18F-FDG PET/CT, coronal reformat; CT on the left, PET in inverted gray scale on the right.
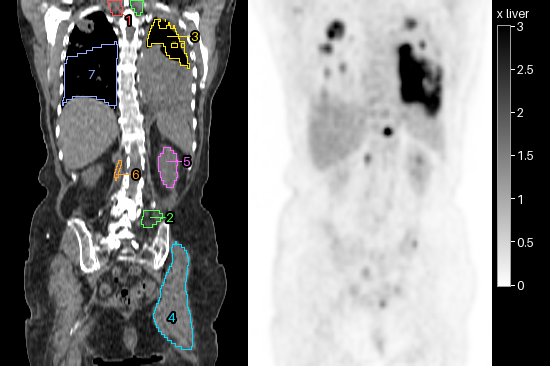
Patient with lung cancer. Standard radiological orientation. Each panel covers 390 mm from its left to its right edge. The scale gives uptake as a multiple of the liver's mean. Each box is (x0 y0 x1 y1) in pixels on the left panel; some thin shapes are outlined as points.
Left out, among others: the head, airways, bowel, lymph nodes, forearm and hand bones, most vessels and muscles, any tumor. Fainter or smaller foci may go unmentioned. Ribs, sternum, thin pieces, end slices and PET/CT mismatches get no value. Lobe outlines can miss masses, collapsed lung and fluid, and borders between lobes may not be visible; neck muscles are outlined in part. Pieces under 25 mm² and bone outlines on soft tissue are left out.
The plane lies in the back part of the trunk.
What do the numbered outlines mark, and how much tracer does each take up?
1: right paraspinal muscles, about 0.4 x liver
2: left paraspinal muscles, about 0.2 x liver
3: upper lobe of the left lung
4: left gluteus maximus, about 0.2 x liver
5: left kidney
6: right psoas muscle
7: lower lobe of the right lung, about 0.5 x liver away from the focus
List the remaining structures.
Right kidney: (81 166 102 184)
Liver: (59 97 117 168); mean uptake on this slice 1.0 times the whole liver's mean
Upper lobe of the right lung: (67 13 114 55); about 0.4 x liver outside the focus
Spleen: (157 113 191 152); about 0.8 x liver
Aorta: (138 53 150 102)
Right gluteus maximus: (47 257 87 359); about 0.3 x liver
Right gluteus medius: (61 228 78 262); about 0.3 x liver
Left iliac bone: (153 222 168 268); about 0.6 x liver
Right iliac bone: (67 219 96 271); about 0.6 x liver
Right ischium: (75 322 78 327)
Sacrum: (118 244 157 268) and (93 235 119 268) and (132 241 137 246); about 0.5 x liver
Right clavicle: (61 0 71 2)
Left scapula: outline 185,13 198,13 198,30 201,38 201,43 206,50 206,77 203,81 203,87 200,87 204,74 204,63 200,49 199,34 194,22 191,21 190,18 185,18
Right scapula: (45 6 69 49); about 0.4 x liver
Vertebrae (parts of 17 levels): (124 0 127 5) and (123 9 134 18) and (131 16 143 24) and (114 19 126 27) and (122 28 127 43) and (131 28 137 43) and (120 44 136 58) and (119 56 135 68) and (118 69 135 80) and (118 81 134 93) and (118 91 137 105) and (119 106 142 121) and (121 119 143 137) and (122 138 145 152) and (127 156 129 168) and (141 156 143 168) and (122 175 128 187) and (138 178 143 187) and (111 188 135 218) and (136 191 142 205) and (151 200 154 205) and (111 206 115 215) and (137 210 140 215) and (111 216 129 230) and (108 225 111 230) and (113 228 133 240); about 0.8 x liver outside the focus
Right ribs: (82 6 97 15) and (108 19 112 21) and (68 22 73 30) and (114 28 119 37) and (64 38 67 46) and (119 38 121 46) and (62 50 64 58) and (60 66 62 77) and (60 84 62 96) and (58 106 60 115) and (56 125 58 137) and (59 150 61 159) and (72 172 74 180)
Left ribs: (157 3 167 12) and (145 13 151 21) and (180 22 184 27) and (139 28 143 37) and (188 34 192 43) and (191 53 195 62) and (193 69 196 77) and (192 84 195 93) and (191 100 194 108) and (193 119 195 127) and (193 144 195 149) and (189 163 191 168)
An area of increased uptake lies in the chest, left of the midline, next to the upper lobe of the left lung and the aorta, covering (149 44 193 115); peak above the display maximum of 3 x liver. Focal uptake in the spine, at (136 128 143 134): peak above the display maximum of 3 x liver. Focal uptake in the right lung field, in or next to the upper lobe of the right lung, at (78 22 96 40): peak above the display maximum of 3 x liver. Focal uptake at the edge of the upper lobe of the right lung, at (73 44 83 52): up to 2.5 x liver. There is a focus of increased uptake at the edge of the upper lobe of the left lung (up to 2.2 x liver), at (158 19 168 30). There is a focus of increased uptake at the edge of the upper lobe of the left lung (up to 2.1 x liver), at (171 41 176 49).